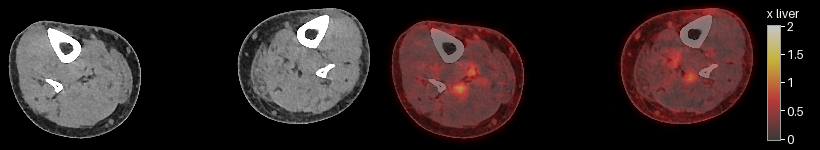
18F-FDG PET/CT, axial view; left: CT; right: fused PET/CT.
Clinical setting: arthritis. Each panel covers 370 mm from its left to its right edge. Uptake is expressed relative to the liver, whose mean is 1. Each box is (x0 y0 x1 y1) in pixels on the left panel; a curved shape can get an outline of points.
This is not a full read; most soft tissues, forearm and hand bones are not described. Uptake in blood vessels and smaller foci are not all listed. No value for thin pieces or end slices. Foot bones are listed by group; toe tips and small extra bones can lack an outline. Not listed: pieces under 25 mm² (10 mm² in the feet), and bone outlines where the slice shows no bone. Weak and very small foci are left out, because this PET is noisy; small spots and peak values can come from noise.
The slice passes through the lower legs.
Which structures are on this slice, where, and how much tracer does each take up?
Left fibula at (316 64 334 77). Right fibula: (46 78 62 92). Left tibia, (296 15 329 47), mean uptake 0.1 times the liver's. Right tibia (48 29 80 63): mean uptake 0.1 times the liver's.